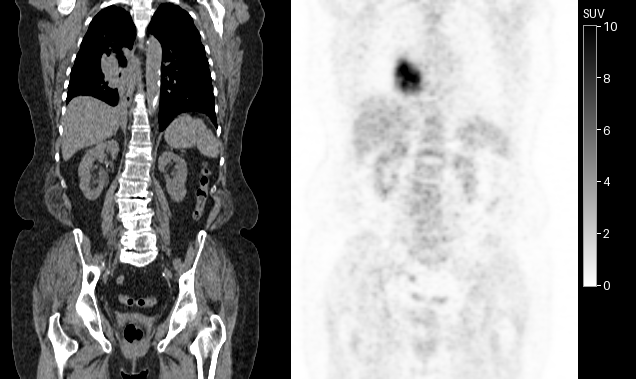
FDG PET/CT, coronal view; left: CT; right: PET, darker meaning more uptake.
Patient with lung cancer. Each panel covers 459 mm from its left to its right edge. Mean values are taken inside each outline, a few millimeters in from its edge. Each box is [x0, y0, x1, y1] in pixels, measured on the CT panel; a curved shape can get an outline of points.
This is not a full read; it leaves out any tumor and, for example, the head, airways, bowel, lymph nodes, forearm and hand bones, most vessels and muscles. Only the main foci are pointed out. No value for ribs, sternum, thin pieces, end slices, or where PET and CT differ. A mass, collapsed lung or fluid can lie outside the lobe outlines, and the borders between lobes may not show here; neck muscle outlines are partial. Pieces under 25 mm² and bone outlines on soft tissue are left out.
The plane lies in the back part of the trunk.
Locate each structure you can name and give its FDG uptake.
Structures:
Left kidney: [158, 152, 186, 202]; SUVmean about 2.0, similar to the liver
Right kidney: [78, 141, 118, 200]; SUVmean about 2.4, similar to the liver
Liver: [61, 96, 119, 160]; SUVmean about 2.3
Left lower lobe: [150, 30, 216, 130]; SUVmean about 0.5, well below the liver
Right lower lobe: [67, 90, 116, 104]
Right middle lobe: [68, 71, 102, 91]; SUVmean about 0.3, well below the liver
Left upper lobe: [148, 4, 204, 52]; SUVmean about 0.4, well below the liver
Right upper lobe: [70, 6, 134, 80]; SUVmean about 0.5, well below the liver
Spleen: [164, 114, 218, 157]; SUVmean about 2.0, similar to the liver
Aorta: [145, 36, 161, 115]; SUVmean about 1.4, below the liver
Right gluteus maximus: [38, 308, 44, 318] and [37, 291, 41, 297]
Left gluteus medius: [200, 236, 233, 314]; SUVmean about 0.8
Right gluteus medius: [40, 231, 75, 303]; SUVmean about 0.7
Left gluteus minimus: [194, 270, 208, 310]; SUVmean about 0.9
Right gluteus minimus: [67, 272, 80, 309]
Left psoas: [152, 178, 168, 243]; SUVmean about 1.0
Left iliacus: [175, 246, 196, 273]; SUVmean about 0.7
Right psoas: [102, 178, 116, 235]; SUVmean about 0.9
Right iliacus: [82, 240, 99, 264]
Left ilium, acetabulum and ischium: outline 200,231 204,231 206,235 197,264 194,266 193,294 196,310 189,315 185,327 166,343 162,352 158,352 157,341 164,340 167,337 170,317 178,301 181,274 194,264 197,256 198,248 200,247 198,243 198,233; SUVmean about 1.2
Right ilium, acetabulum and ischium: outline 74,229 80,229 80,249 83,251 82,254 87,264 96,266 98,270 98,277 92,289 92,295 94,296 94,303 99,317 101,333 110,343 110,352 104,352 99,341 90,333 76,310 76,300 81,292 82,265 81,257 74,241; SUVmean about 1.2
Sacrum: [120, 250, 155, 265]; SUVmean about 1.7
Left femur: [190, 315, 225, 378] and [186, 313, 195, 322]; SUVmean about 0.8
Right femur: [48, 313, 76, 374]; SUVmean about 1.0
Right humerus: [56, 0, 67, 3]
Left scapula: [197, 0, 224, 37]; SUVmean about 1.0
Right scapula: [58, 0, 75, 14]; SUVmean about 0.6
Vertebrae (parts of 13 levels): [132, 0, 150, 10] and [133, 11, 150, 22] and [135, 23, 146, 35] and [137, 96, 142, 97] and [134, 99, 145, 112] and [132, 113, 148, 127] and [130, 129, 150, 143] and [126, 146, 150, 158] and [122, 159, 150, 179] and [115, 178, 147, 196] and [117, 199, 150, 217] and [121, 214, 152, 234] and [121, 233, 155, 250]; SUVmean about 2.5
Right ribs: [100, 0, 130, 7] and [85, 17, 90, 25] and [78, 38, 80, 46] and [71, 54, 75, 61] and [67, 68, 69, 74] and [64, 81, 67, 87] and [63, 92, 66, 100] and [62, 107, 64, 113] and [59, 126, 61, 134] and [55, 154, 58, 160] and [61, 180, 64, 185]
Left ribs: [168, 0, 177, 3] and [151, 9, 153, 14] and [189, 11, 195, 18] and [200, 32, 204, 38] and [205, 45, 208, 53] and [208, 58, 211, 65] and [211, 71, 214, 80] and [213, 88, 216, 95] and [215, 105, 217, 113] and [217, 126, 219, 136] and [220, 158, 222, 166] and [211, 186, 215, 190]
Increased uptake in or close to the right kidney lies at [93, 189, 94, 192]; peak SUV 4.3 in this picture.
An area of increased uptake lies in the chest, right of the midline, covering [103, 58, 131, 95]; peak over SUV 10, where the scale ends.